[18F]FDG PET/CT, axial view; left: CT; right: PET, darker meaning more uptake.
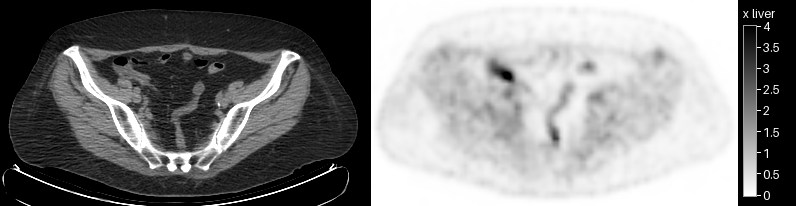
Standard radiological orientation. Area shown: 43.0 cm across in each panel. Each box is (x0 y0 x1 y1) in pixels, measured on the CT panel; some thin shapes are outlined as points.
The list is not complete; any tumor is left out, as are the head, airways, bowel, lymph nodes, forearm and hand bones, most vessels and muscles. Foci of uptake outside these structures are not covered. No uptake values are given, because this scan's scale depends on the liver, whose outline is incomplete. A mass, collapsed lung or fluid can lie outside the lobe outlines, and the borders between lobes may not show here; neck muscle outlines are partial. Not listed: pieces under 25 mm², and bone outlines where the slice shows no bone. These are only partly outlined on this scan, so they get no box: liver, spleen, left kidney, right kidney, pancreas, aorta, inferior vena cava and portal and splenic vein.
Pelvis.
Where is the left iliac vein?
At (218 97 228 106).
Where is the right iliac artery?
At (134 87 139 93).
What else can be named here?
Right gluteus medius: outline 57,71 64,75 75,93 112,122 114,133 100,130 58,104 52,87 52,78
Right gluteus maximus: outline 69,118 78,119 97,134 136,153 148,171 135,171 90,151 72,133
Left iliac bone: outline 284,51 293,52 299,57 284,68 276,90 252,107 238,135 219,152 217,134 229,111 265,90 277,72
Left gluteus maximus: outline 286,121 292,121 293,124 285,133 253,150 228,168 219,172 212,170 216,161 246,139
Right iliac bone: outline 73,46 77,47 94,84 104,94 131,111 141,131 139,150 121,135 108,105 86,89 77,65 69,56 63,54
Right iliopsoas muscle: (89 67 132 102)
Right iliac vein: (133 93 140 102)
Left iliopsoas muscle: outline 274,61 277,62 277,70 261,92 243,102 235,103 231,100 227,89 232,83 241,82 246,86 250,84 261,77
Left gluteus minimus: outline 285,72 288,72 290,75 285,89 275,99 259,105 277,90
Right gluteus minimus: outline 68,61 72,63 81,83 103,103 105,109 74,88 66,68
Sacrum: outline 142,128 154,149 175,154 204,149 217,130 215,157 206,169 202,169 196,165 199,157 194,154 188,160 189,169 184,171 180,163 170,170 167,166 169,158 162,154 159,157 161,164 151,168 143,156 144,150 140,150
Left gluteus medius: outline 299,71 306,73 308,82 305,97 298,109 246,133 254,114 284,94